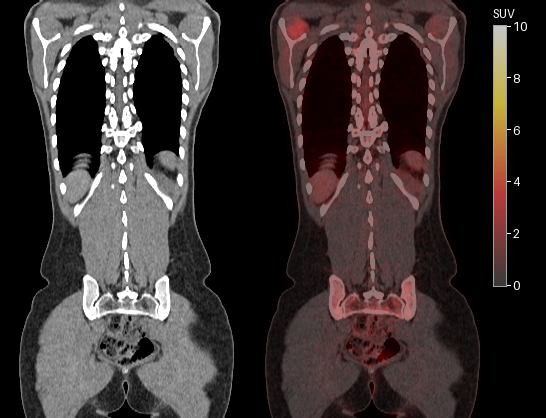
[18F]FDG PET/CT, coronal reformat; CT on the left, PET fused with CT on the right.
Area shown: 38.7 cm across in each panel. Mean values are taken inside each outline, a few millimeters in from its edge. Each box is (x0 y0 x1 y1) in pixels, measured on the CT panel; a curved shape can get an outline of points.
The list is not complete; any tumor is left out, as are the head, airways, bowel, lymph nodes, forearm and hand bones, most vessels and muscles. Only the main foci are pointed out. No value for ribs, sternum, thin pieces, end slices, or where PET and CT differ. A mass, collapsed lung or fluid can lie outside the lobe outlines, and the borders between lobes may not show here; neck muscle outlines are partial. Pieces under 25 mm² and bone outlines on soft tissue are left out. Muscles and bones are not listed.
The plane lies in the back part of the trunk.
Outlined structures:
Liver: (67 159 88 201); SUVmean 1.6
Left lower lobe: (134 52 180 162); SUVmean 0.5, well below the liver
Right lower lobe: (56 54 103 173); SUVmean 0.5, well below the liver
Left upper lobe: (143 36 177 63); SUVmean 0.5, well below the liver
Right upper lobe: (67 37 97 61)
Spleen: (158 152 175 168)
Focal uptake at the level of the lower neck or upper chest, 12 cm right of the midline, next to the right scapula, at (43 21 58 36): peak SUV 3.3 in this picture.